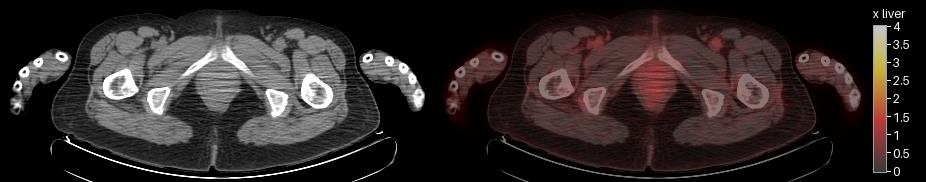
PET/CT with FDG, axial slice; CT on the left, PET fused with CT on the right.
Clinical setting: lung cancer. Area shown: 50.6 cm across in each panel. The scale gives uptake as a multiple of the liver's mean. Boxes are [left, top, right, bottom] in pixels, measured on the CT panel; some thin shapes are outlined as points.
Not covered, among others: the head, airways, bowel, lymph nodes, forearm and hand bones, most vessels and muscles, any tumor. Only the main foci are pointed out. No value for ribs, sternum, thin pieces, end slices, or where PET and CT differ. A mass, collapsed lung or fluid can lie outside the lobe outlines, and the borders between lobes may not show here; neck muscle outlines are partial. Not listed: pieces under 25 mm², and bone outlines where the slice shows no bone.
Pelvis.
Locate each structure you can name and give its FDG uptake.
| Structure | Location | Uptake |
|---|---|---|
| left gluteus maximus | [239, 111, 341, 144] | mean uptake 0.2 times the liver's |
| right gluteus maximus | [90, 101, 190, 143] | mean uptake 0.2 times the liver's |
| left iliopsoas | [293, 51, 309, 73] | mean uptake 0.2 times the liver's |
| right iliopsoas | [129, 53, 142, 71] | - |
| left ischium | [266, 89, 287, 116] | mean uptake 0.4 times the liver's |
| left pubic bone | outline 225,46 246,66 250,75 245,74 221,56 221,51 | - |
| right ischium | [148, 87, 169, 114] | mean uptake 0.4 times the liver's |
| right pubic bone | outline 213,49 217,53 214,59 191,73 182,76 190,66 | - |
| left femur | [301, 74, 332, 108] | mean uptake 0.3 times the liver's |
| right femur | [102, 69, 137, 99] | mean uptake 0.4 times the liver's |